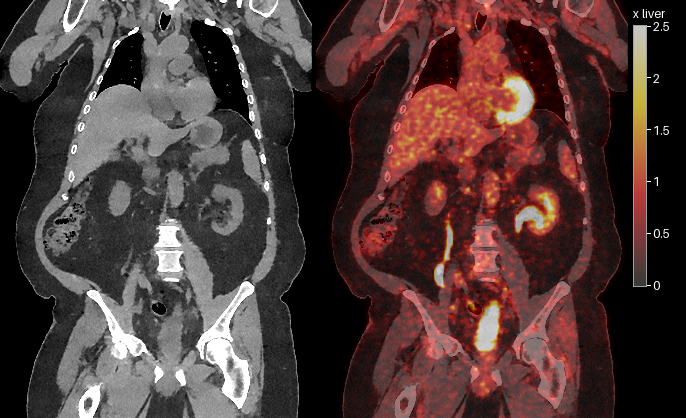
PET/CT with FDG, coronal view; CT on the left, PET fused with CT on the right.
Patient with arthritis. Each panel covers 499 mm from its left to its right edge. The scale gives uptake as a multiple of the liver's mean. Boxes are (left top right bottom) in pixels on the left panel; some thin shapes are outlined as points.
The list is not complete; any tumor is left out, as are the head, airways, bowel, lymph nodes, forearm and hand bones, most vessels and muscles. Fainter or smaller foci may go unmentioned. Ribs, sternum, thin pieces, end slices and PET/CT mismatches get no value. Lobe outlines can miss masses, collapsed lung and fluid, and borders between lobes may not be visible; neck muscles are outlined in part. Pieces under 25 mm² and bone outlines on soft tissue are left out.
The plane lies in the middle of the trunk.
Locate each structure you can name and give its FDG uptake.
Left adrenal gland at (190 168 202 180). The urinary bladder is at (159 315 181 348), peak above 2.5 times the liver's mean, the top of the scale. The gallbladder is at (110 150 118 159). Left kidney (211 184 243 234): mean uptake 1.2 times the liver's. The right kidney is at (108 180 129 214). The liver is at (73 84 191 184), here 1.0 times the whole liver's mean. Left lower lobe, (221 94 249 122), mean uptake 0.2 times the liver's. Right lower lobe: (97 89 102 93). Right middle lobe, (99 70 141 88), mean uptake 0.3 times the liver's. Left upper lobe, (191 20 244 103), mean uptake 0.2 times the liver's. The right upper lobe is at (107 33 142 70), mean uptake 0.2 times the liver's. The pancreas is at (190 145 228 164), mean uptake 0.6 times the liver's. Spleen (241 139 260 179): mean uptake 0.8 times the liver's. Stomach (190 116 221 149): mean uptake 0.8 times the liver's. Myocardium, outline 195,76 201,76 209,81 215,94 215,104 206,114 200,115 198,118 185,119 181,117 180,111 192,115 201,111 208,102 208,96 203,85 186,84 190,78, above 2.5 times the liver's mean, the top of the scale. Left atrium at (174 86 184 107). Right atrium, (140 79 171 119), mean uptake 0.9 times the liver's. The left ventricle is at (180 85 207 114), mean uptake 1.4 times the liver's. Aorta (149 35 188 87) and (169 170 183 205): mean uptake 0.9 times the liver's. Left iliac artery: (185 288 190 297). Right iliac artery: (139 274 148 287) and (134 303 140 309). Left iliac vein: (169 283 181 291) and (193 310 198 317). Right iliac vein at (135 308 140 313). Inferior vena cava: (143 163 158 185). Portal and splenic vein, (131 135 146 159) and (196 163 204 168), mean uptake 0.6 times the liver's. The pulmonary artery is at (168 54 190 73), mean uptake 0.9 times the liver's. Left gluteus medius (240 295 259 351): mean uptake 0.6 times the liver's. Right gluteus medius at (86 313 91 321). Left gluteus minimus (230 303 243 352): mean uptake 0.4 times the liver's. The right gluteus minimus is at (90 302 104 333), mean uptake 0.4 times the liver's. The left iliopsoas is at outline 182,233 196,247 203,258 210,277 211,296 213,299 238,287 238,291 232,301 208,328 204,328 204,319 197,307 190,282 186,276 185,264 183,263 183,249 185,247 182,242, mean uptake 0.3 times the liver's. Right iliopsoas, outline 135,270 137,270 137,274 135,275 132,295 131,329 130,332 122,332 117,320 103,301 102,295 106,295 116,303 121,304 124,301 124,292 129,279 and (97 357 111 377), mean uptake 0.4 times the liver's. Left ilium and acetabulum outline 243,282 249,282 254,288 251,293 240,300 229,319 228,332 231,341 214,339 209,344 205,344 202,358 196,346 199,338 229,306: mean uptake 0.5 times the liver's. Left pubic bone: (174 368 185 384). The right ilium and acetabulum are at outline 89,289 95,289 99,294 108,311 111,312 115,319 121,333 131,334 133,337 139,338 146,352 133,354 125,344 120,341 113,341 105,314 100,305 88,296 87,290, mean uptake 0.5 times the liver's. The right pubic bone is at (154 364 162 381). The left femur is at (206 338 249 407), mean uptake 0.4 times the liver's. Right femur, (79 383 99 417) and (112 342 127 359), mean uptake 0.3 times the liver's. The left humerus is at (250 0 277 15), mean uptake 0.4 times the liver's. Right humerus, (63 0 86 30), mean uptake 0.4 times the liver's. Left scapula at (236 0 242 5). Vertebrae (parts of four levels) (163 0 177 7) and (156 225 179 246) and (155 250 181 269) and (166 278 178 281): mean uptake 0.8 times the liver's. The right ribs are at (129 28 138 34) and (112 40 119 48) and (105 58 111 67) and (96 76 102 84) and (89 93 95 99) and (83 105 89 113) and (77 123 83 130) and (71 145 76 153) and (68 171 73 180) and (62 194 67 199). The left ribs are at (204 20 213 25) and (222 28 231 34) and (232 45 238 53) and (238 64 243 72) and (242 80 246 88) and (247 95 252 103) and (249 111 253 120) and (255 129 260 139) and (261 154 264 163) and (264 181 268 190) and (267 219 270 223).
On PET there is increased uptake at (159 305 182 349), in or next to the urinary bladder (peak above 2.5 times the liver's mean, the top of the scale). Increased uptake in or close to the left kidney lies at (200 206 226 231) and (227 196 235 209); brightest of these: peak above 2.5 times the liver's mean, the top of the scale.
There is increased uptake outside the named organs at (118 264 126 286) and (129 225 135 259) (brightest of these: peak above 2.5 times the liver's mean, the top of the scale).